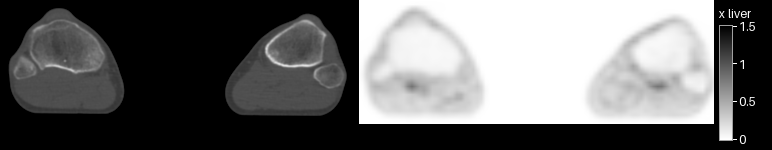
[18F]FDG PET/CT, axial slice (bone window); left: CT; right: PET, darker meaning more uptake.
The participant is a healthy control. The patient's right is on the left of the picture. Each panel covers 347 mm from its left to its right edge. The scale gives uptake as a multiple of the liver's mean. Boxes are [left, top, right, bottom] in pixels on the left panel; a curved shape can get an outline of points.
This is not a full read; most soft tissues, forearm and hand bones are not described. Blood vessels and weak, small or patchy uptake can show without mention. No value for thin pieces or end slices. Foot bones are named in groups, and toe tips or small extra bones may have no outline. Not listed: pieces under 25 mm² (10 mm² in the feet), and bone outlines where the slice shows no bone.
Level of the knees.
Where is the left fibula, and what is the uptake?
At [313, 64, 342, 88]; mean uptake 0.2 times the liver's.
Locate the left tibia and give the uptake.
At [264, 19, 326, 68]; mean uptake 0.1 times the liver's.
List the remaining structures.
Right fibula: [14, 56, 37, 78]; mean uptake 0.1 times the liver's
Right tibia: [28, 19, 104, 74]; mean uptake 0.1 times the liver's